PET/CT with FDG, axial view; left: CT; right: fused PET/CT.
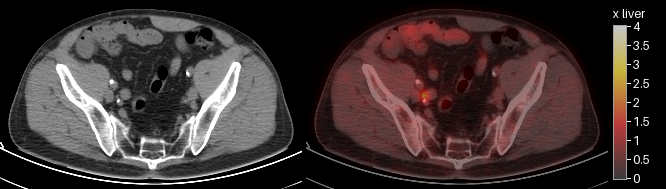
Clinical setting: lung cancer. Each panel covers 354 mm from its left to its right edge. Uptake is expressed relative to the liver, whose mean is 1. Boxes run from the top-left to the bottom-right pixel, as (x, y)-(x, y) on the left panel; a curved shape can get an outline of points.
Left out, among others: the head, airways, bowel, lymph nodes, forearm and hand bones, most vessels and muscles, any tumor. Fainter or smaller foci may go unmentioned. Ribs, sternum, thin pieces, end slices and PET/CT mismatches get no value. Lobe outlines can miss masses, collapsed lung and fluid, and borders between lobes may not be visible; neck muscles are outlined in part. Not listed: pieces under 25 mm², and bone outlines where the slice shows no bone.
Pelvic level.
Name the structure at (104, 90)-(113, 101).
Right iliac vein.
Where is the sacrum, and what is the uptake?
Outline (110, 117) (114, 117) (127, 128) (126, 136) (136, 149) (140, 147) (142, 138) (162, 140) (168, 149) (178, 138) (182, 125) (192, 118) (189, 145) (181, 157) (168, 158) (158, 162) (154, 168) (149, 168) (145, 161) (123, 156) (115, 144); mean uptake 0.4 times the liver's.
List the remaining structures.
Right ilium: outline (57, 64) (66, 67) (76, 84) (108, 115) (114, 139) (114, 150) (110, 155) (100, 146) (84, 111) (66, 95) (56, 69); mean uptake 0.6 times the liver's
Right iliac artery: (110, 80)-(116, 89)
Right iliopsoas: (56, 52)-(108, 99); mean uptake 0.6 times the liver's
Left ilium: outline (236, 62) (240, 69) (234, 94) (218, 114) (205, 144) (194, 154) (190, 147) (194, 118); mean uptake 0.5 times the liver's
Right gluteus minimus: outline (46, 64) (53, 68) (62, 90) (82, 112) (82, 117) (64, 106) (55, 96) (45, 75); mean uptake 0.5 times the liver's
Right gluteus maximus: outline (47, 133) (59, 134) (86, 145) (106, 158) (93, 159) (56, 145) (47, 139); mean uptake 0.4 times the liver's
Left gluteus maximus: (201, 133)-(264, 159); mean uptake 0.3 times the liver's
Left iliopsoas: (192, 47)-(241, 96); mean uptake 0.4 times the liver's
Left gluteus medius: (212, 65)-(273, 140); mean uptake 0.4 times the liver's
Left iliac artery: (186, 68)-(191, 76)
Left iliac vein: (187, 88)-(196, 102)
Right gluteus medius: (27, 69)-(93, 141); mean uptake 0.4 times the liver's
Right deep back muscles: (126, 159)-(144, 166)
Left gluteus minimus: outline (249, 63) (254, 63) (256, 68) (247, 94) (237, 106) (223, 112) (238, 88) (242, 69); mean uptake 0.3 times the liver's